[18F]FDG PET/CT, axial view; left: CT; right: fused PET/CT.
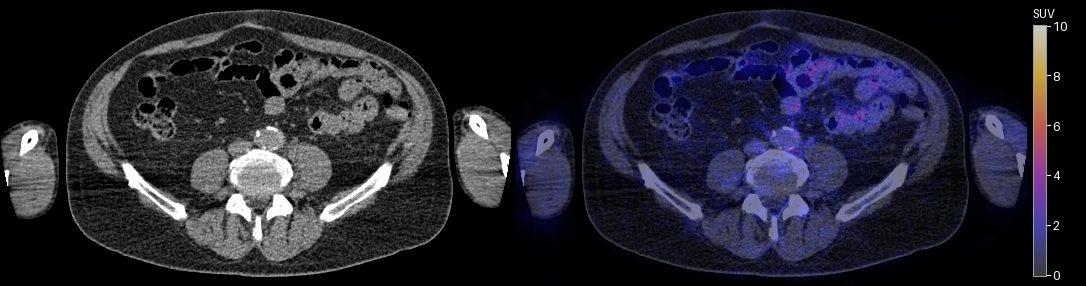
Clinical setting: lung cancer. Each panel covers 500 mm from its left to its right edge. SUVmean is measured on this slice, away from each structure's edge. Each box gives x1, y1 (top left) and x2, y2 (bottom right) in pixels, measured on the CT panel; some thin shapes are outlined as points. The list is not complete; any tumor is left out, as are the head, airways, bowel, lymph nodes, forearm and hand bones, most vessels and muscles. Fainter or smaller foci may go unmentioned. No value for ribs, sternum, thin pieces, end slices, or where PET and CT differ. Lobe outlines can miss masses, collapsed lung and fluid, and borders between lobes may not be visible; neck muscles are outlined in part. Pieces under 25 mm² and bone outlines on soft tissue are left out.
Lower abdomen, at the iliac crests.
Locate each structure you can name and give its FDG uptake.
| Structure | Location | Uptake |
|---|---|---|
| aorta | x1=257 y1=126 x2=282 y2=147 | SUVmean about 1.8 |
| inferior vena cava | x1=229 y1=140 x2=251 y2=154 | - |
| left deep back muscles | x1=266 y1=212 x2=320 y2=258 | SUVmean about 0.8 |
| right deep back muscles | x1=189 y1=212 x2=250 y2=256 | SUVmean about 0.7 |
| left gluteus medius | x1=363 y1=200 x2=373 y2=208 | - |
| right gluteus medius | x1=135 y1=194 x2=160 y2=213 | - |
| left psoas | x1=289 y1=145 x2=328 y2=188 | SUVmean about 0.9 |
| right psoas | x1=191 y1=149 x2=227 y2=193 | SUVmean about 1.0 |
| left ilium | outline 386,162 391,163 391,170 385,185 331,221 320,219 326,206 356,191 | SUVmean about 0.9 |
| right ilium | outline 123,162 130,163 155,191 183,206 187,216 175,219 142,191 131,187 124,176 | SUVmean about 0.9 |
| vertebrae (parts of two levels) | outline 257,150 267,151 286,161 291,169 289,180 284,183 281,172 269,162 249,162 238,169 233,180 232,173 242,156 and x1=226 y1=194 x2=242 y2=211 and x1=274 y1=195 x2=291 y2=213 and x1=232 y1=202 x2=250 y2=219 and x1=268 y1=204 x2=285 y2=218 and x1=254 y1=217 x2=260 y2=238 | - |